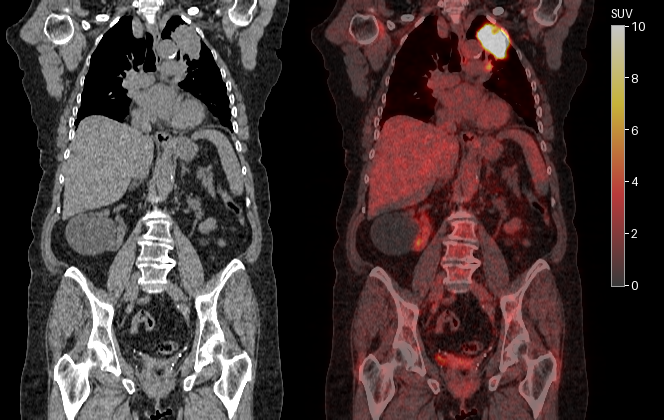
[18F]FDG PET/CT, coronal reformat; left: CT; right: fused PET/CT.
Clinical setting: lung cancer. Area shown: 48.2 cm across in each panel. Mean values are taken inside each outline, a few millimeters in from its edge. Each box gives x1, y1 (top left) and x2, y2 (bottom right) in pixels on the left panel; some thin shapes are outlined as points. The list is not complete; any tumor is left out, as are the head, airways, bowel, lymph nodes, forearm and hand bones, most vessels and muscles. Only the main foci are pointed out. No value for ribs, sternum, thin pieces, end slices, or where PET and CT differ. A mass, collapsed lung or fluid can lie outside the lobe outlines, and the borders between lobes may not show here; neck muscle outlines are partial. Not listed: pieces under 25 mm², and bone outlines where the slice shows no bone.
The plane lies in the middle of the trunk.
The left adrenal gland is at x1=180 y1=163 x2=188 y2=177. Right adrenal gland: x1=129 y1=182 x2=139 y2=188. The left kidney is at x1=198 y1=217 x2=216 y2=233 and x1=187 y1=197 x2=199 y2=205. Right kidney, x1=98 y1=221 x2=124 y2=250 and x1=95 y1=208 x2=109 y2=218, SUVmean 1.8, below the liver. Liver, x1=62 y1=116 x2=140 y2=218 and x1=147 y1=137 x2=153 y2=158, SUVmean 2.4. The left lower lobe is at x1=222 y1=122 x2=232 y2=130. Right lower lobe x1=74 y1=105 x2=128 y2=126: SUVmean 0.5, well below the liver. The right middle lobe is at x1=80 y1=86 x2=128 y2=110, SUVmean 0.7, well below the liver. The left upper lobe is at x1=180 y1=45 x2=230 y2=123 and x1=161 y1=17 x2=183 y2=38, SUVmean 0.6, well below the liver. Right upper lobe x1=84 y1=17 x2=144 y2=91: SUVmean 0.5, well below the liver. Pancreas x1=201 y1=169 x2=213 y2=194: SUVmean 1.0, below the liver. The spleen is at outline 205,129 219,131 230,142 240,167 242,180 240,194 234,194 229,186 227,174 220,162 217,146 207,138 192,138 194,133, SUVmean 1.8, below the liver. Stomach, x1=172 y1=137 x2=197 y2=160, SUVmean 1.9, below the liver. Myocardium x1=170 y1=96 x2=204 y2=128: SUVmean 1.9, below the liver. Left atrium x1=137 y1=84 x2=179 y2=119: SUVmean 1.9, below the liver. Right atrium x1=133 y1=109 x2=151 y2=121: SUVmean 1.6, below the liver. The left ventricle is at x1=172 y1=103 x2=194 y2=121, SUVmean 2.1, similar to the liver. The aorta is at x1=156 y1=154 x2=172 y2=196 and x1=159 y1=39 x2=177 y2=57, SUVmean 2.0, below the liver. Left iliac vein x1=165 y1=283 x2=186 y2=303: SUVmean 1.9, below the liver. Right iliac vein, x1=124 y1=270 x2=139 y2=301, SUVmean 1.7, below the liver. Inferior vena cava, x1=131 y1=114 x2=150 y2=181, SUVmean 2.3, similar to the liver. The portal and splenic vein is at x1=196 y1=169 x2=203 y2=177. The pulmonary artery is at x1=124 y1=75 x2=153 y2=87 and x1=161 y1=62 x2=179 y2=76, SUVmean 1.8, below the liver. Left gluteus medius, x1=223 y1=270 x2=254 y2=348, SUVmean 1.1. Right gluteus medius, x1=47 y1=279 x2=80 y2=359, SUVmean 1.0. Left gluteus minimus, outline 219,311 224,313 224,318 236,341 235,350 230,348 227,337 223,333 218,318 and x1=219 y1=300 x2=224 y2=305, SUVmean 1.1. Right gluteus minimus outline 84,302 86,302 91,313 90,333 83,348 68,355 67,352 74,346 81,335 82,326 84,325: SUVmean 1.2. Left iliopsoas, x1=176 y1=231 x2=218 y2=293, SUVmean 1.0. Right iliopsoas, outline 134,227 138,227 138,233 127,282 122,290 118,292 114,301 111,303 101,301 96,297 91,287 103,289 104,291 108,288 108,276 112,262 115,260 118,249, SUVmean 1.0. The left ilium and acetabulum are at outline 233,259 238,259 243,269 242,267 237,269 226,279 222,288 219,289 215,304 215,316 224,340 212,347 212,361 203,365 198,372 195,372 195,354 200,333 200,319 195,300 200,294 207,294 217,286 223,270, SUVmean 1.5. Left inferior pubic (ischiopubic) ramus and ischium x1=183 y1=375 x2=194 y2=391: SUVmean 1.4. Right ilium and acetabulum outline 70,266 74,266 79,270 89,290 98,300 111,306 113,312 111,313 110,335 120,371 117,376 114,372 103,368 100,352 88,346 93,325 92,307 79,283 71,276 65,275 65,270: SUVmean 1.4. Right inferior pubic (ischiopubic) ramus and ischium, x1=122 y1=379 x2=133 y2=393, SUVmean 1.4. Sacrum at x1=147 y1=289 x2=160 y2=291. Left clavicle at x1=187 y1=7 x2=197 y2=14. Right clavicle: x1=96 y1=15 x2=107 y2=21. The left femur is at x1=208 y1=341 x2=251 y2=419, SUVmean 0.8. Right femur x1=54 y1=347 x2=105 y2=419: SUVmean 0.9. Left humerus, x1=228 y1=0 x2=255 y2=25, SUVmean 0.5. Right humerus x1=44 y1=13 x2=73 y2=44: SUVmean 0.6. The right scapula is at x1=82 y1=21 x2=88 y2=29 and x1=65 y1=9 x2=67 y2=12. Vertebrae (parts of six levels) x1=139 y1=0 x2=158 y2=10 and x1=143 y1=11 x2=155 y2=21 and x1=143 y1=210 x2=164 y2=218 and x1=143 y1=221 x2=171 y2=241 and x1=138 y1=242 x2=174 y2=261 and x1=138 y1=262 x2=174 y2=282: SUVmean 2.4. The right ribs are at x1=133 y1=0 x2=136 y2=5 and x1=110 y1=17 x2=118 y2=27 and x1=95 y1=36 x2=101 y2=44 and x1=86 y1=56 x2=89 y2=65 and x1=81 y1=77 x2=83 y2=85 and x1=77 y1=94 x2=80 y2=102 and x1=72 y1=107 x2=76 y2=115 and x1=70 y1=118 x2=73 y2=126 and x1=70 y1=129 x2=73 y2=138 and x1=63 y1=148 x2=69 y2=156 and x1=59 y1=174 x2=62 y2=183 and x1=57 y1=206 x2=59 y2=211. Left ribs: x1=159 y1=0 x2=162 y2=5 and x1=181 y1=17 x2=189 y2=23 and x1=196 y1=28 x2=203 y2=36 and x1=211 y1=51 x2=215 y2=59 and x1=220 y1=69 x2=224 y2=78 and x1=227 y1=82 x2=230 y2=91 and x1=229 y1=96 x2=233 y2=104 and x1=232 y1=107 x2=236 y2=117 and x1=233 y1=122 x2=237 y2=132 and x1=236 y1=141 x2=240 y2=149 and x1=242 y1=167 x2=245 y2=173 and x1=246 y1=199 x2=249 y2=205.
Increased uptake in or close to the right kidney lies at x1=111 y1=238 x2=116 y2=246; peak SUV 5.3 in this picture.
An area of increased uptake lies in the chest, left of the midline, next to the left upper lobe and the aorta, covering x1=171 y1=22 x2=205 y2=59; peak above SUV 10, the top of the scale. A focus of increased uptake lies in the chest, left of the midline, next to the left upper lobe and the pulmonary artery, at x1=180 y1=60 x2=187 y2=70; peak SUV 6.4 in this picture. There is a focus of increased uptake in the right arm or shoulder (peak SUV 3.7 in this picture), at x1=74 y1=24 x2=77 y2=31.
Further areas of uptake in the abdomen or pelvis: x1=132 y1=356 x2=139 y2=363 and x1=155 y1=360 x2=157 y2=363; brightest of these: peak SUV 4.6 in this picture.